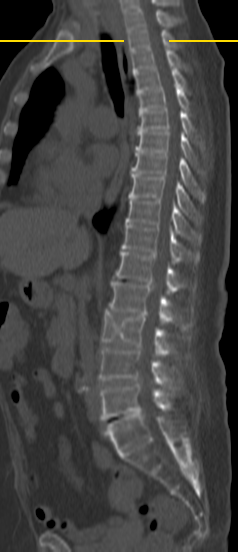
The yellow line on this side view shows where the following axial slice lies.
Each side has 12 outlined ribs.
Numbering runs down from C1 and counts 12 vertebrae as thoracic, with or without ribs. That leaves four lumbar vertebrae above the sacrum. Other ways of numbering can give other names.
The line runs through the body of T2.
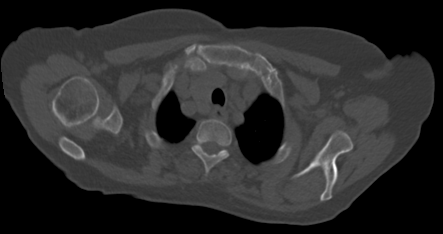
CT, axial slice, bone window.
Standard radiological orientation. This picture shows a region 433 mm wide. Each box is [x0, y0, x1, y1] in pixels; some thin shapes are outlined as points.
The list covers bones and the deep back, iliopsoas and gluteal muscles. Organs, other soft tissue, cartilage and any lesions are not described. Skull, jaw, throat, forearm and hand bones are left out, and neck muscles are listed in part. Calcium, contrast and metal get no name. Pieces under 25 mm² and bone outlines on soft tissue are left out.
[{"structure": "T2 vertebra", "location": "[191, 118, 231, 171]"}, {"structure": "left 1st rib", "location": "[262, 66, 283, 108]"}, {"structure": "left 2nd rib", "location": "[274, 145, 290, 162]"}, {"structure": "right 1st rib", "location": "outline 174,68 171,87 160,97 156,108 152,107 152,102 163,85 164,75"}, {"structure": "right 2nd rib", "location": "[146, 132, 160, 147]"}, {"structure": "sternum", "location": "[196, 44, 254, 68]"}, {"structure": "right clavicle", "location": "[185, 58, 206, 69]"}, {"structure": "right humerus", "location": "[52, 77, 98, 127]"}, {"structure": "left scapula", "location": "outline 336,131 349,136 352,148 337,157 337,176 331,196 320,200 325,178 319,168 291,181 289,179 314,159"}, {"structure": "right scapula", "location": "[87, 108, 122, 134] and [60, 137, 85, 160]"}, {"structure": "left deep back muscles", "location": "[212, 163, 243, 185]"}, {"structure": "right deep back muscles", "location": "[172, 154, 202, 178]"}]